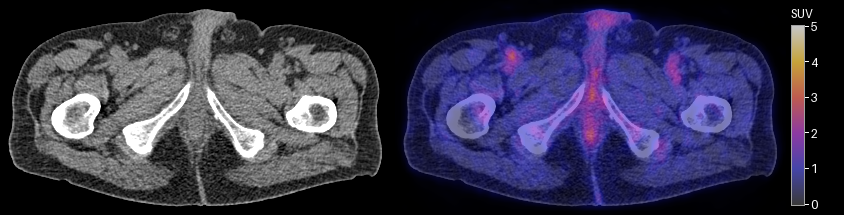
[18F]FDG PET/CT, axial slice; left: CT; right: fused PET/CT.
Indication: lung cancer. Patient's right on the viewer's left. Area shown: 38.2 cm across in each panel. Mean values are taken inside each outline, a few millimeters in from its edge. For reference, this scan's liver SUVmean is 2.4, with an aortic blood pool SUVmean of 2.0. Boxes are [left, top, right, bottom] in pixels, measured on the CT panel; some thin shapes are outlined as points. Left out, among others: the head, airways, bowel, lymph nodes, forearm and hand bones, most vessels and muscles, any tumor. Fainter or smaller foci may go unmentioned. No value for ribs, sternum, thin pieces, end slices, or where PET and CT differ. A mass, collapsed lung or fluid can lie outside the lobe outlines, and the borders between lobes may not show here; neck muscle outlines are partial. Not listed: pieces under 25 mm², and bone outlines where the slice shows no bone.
Pelvic level.
The left gluteus maximus is at [230, 143, 351, 186], SUVmean about 0.7. Right gluteus maximus [44, 140, 169, 187]: SUVmean about 0.8. The right iliopsoas is at [79, 73, 103, 92], SUVmean about 0.9. Left inferior pubic (ischiopubic) ramus and ischium outline 205,88 214,93 221,107 241,127 263,134 261,147 254,155 242,156 236,150 229,131 216,118: SUVmean about 1.1. Right inferior pubic (ischiopubic) ramus and ischium, outline 187,83 188,95 177,112 155,133 151,150 146,153 133,150 122,130 132,123 160,114, SUVmean about 1.2. The left femur is at [287, 95, 336, 132], SUVmean about 0.9. Right femur, [51, 93, 99, 138], SUVmean about 0.9.